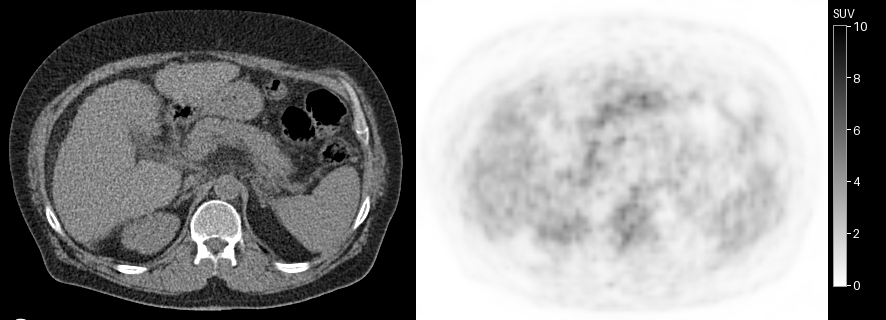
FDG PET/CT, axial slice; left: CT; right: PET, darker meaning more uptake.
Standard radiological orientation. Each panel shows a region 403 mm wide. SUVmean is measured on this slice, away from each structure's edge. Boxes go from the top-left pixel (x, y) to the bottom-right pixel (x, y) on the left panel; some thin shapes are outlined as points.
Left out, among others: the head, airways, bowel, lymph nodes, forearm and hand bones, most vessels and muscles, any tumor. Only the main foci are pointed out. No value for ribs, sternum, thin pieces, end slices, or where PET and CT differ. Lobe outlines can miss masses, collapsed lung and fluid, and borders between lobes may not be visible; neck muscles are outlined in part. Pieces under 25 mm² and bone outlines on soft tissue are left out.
Abdominal level.
Left adrenal at (250, 174) to (267, 206). The right adrenal is at (175, 188) to (191, 204). Gallbladder: (130, 127) to (154, 153). The right kidney is at (121, 211) to (180, 253), mean SUV 3.1. The liver is at (51, 79) to (180, 244) and (155, 62) to (238, 103), mean SUV 2.2. The pancreas is at (187, 118) to (292, 175), mean SUV 1.9. The spleen is at (273, 165) to (360, 250), mean SUV 2.2. Stomach with its contents, (168, 81) to (263, 120), mean SUV 3.2; in or next to it: SUV up to 5.8 here. The aorta is at (213, 174) to (238, 198), mean SUV 2.6. IVC at (184, 174) to (198, 189). The portal or splenic vein is at (184, 138) to (243, 160) and (252, 158) to (271, 177) and (288, 184) to (300, 187), mean SUV 2.4. Left paraspinal muscles (222, 256) to (286, 290): mean SUV 0.9. The right paraspinal muscles are at (145, 258) to (209, 290), mean SUV 0.7. Vertebrae (parts of two levels) (192, 201) to (240, 264) and (222, 251) to (227, 257) and (202, 252) to (214, 258): mean SUV 3.4. Right ribs: (45, 207) to (60, 232) and (116, 265) to (144, 272). The left ribs are at (356, 128) to (368, 140) and (355, 196) to (369, 227) and (276, 264) to (308, 270).
On PET there is increased uptake at (147, 224) to (152, 229), in or next to the right kidney (SUV up to 4.7 here).